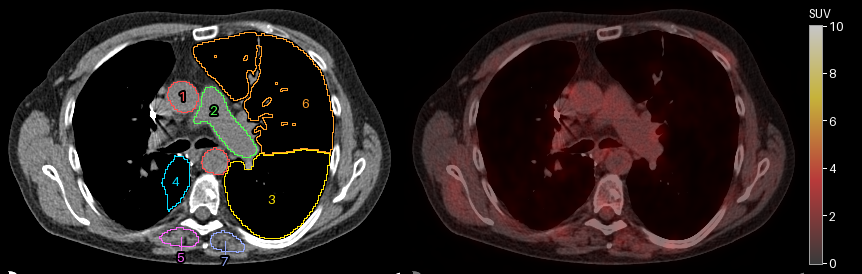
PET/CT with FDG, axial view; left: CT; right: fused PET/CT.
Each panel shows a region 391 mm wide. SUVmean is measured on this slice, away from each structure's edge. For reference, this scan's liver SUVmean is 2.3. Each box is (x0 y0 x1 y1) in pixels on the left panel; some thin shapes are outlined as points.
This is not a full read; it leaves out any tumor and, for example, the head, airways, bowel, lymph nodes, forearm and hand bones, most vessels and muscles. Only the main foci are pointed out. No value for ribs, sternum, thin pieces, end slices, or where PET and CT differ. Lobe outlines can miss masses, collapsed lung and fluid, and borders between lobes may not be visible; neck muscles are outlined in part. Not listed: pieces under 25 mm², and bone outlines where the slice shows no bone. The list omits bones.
Chest.
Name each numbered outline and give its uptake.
1: aorta, SUVmean 1.5, below the liver
2: pulmonary artery, SUVmean 1.5, below the liver
3: left lower lobe, SUVmean 0.4, well below the liver
4: right lower lobe, SUVmean 0.7, well below the liver
5: right deep back muscles, SUVmean 1.0
6: left upper lobe, SUVmean 0.4, well below the liver
7: left deep back muscles, SUVmean 1.4
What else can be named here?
Right upper lobe: (73 41 172 228) and (155 153 173 167); SUVmean 0.4, well below the liver